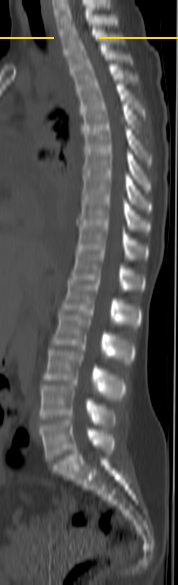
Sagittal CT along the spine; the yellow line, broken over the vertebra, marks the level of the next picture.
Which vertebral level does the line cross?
The line crosses the T2 vertebral body.
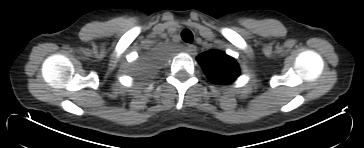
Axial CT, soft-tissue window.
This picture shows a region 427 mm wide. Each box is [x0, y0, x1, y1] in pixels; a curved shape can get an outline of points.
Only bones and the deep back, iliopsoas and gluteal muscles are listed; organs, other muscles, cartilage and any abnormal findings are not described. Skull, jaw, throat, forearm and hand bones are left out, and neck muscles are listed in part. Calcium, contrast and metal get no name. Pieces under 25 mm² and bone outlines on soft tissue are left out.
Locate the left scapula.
At [270, 68, 302, 86] and [282, 96, 303, 110].
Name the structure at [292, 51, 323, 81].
Left humerus.
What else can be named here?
Left rib 2: [235, 76, 248, 87]
Right scapula: [66, 73, 97, 90] and [62, 100, 81, 114]
Right humerus: [42, 54, 75, 88]
Right rib 1: [127, 52, 137, 61]
Right clavicle: [117, 28, 138, 54]
Left paraspinal muscles: [186, 86, 209, 106]
Right rib 2: [121, 77, 132, 85]
T2: [171, 53, 193, 73] and outline 169,77 180,83 193,78 197,80 184,91 179,108 177,107 179,93 177,88 167,80
Left rib 1: [227, 50, 237, 57]
Right paraspinal muscles: [154, 85, 176, 105]
Left clavicle: [224, 29, 245, 48]